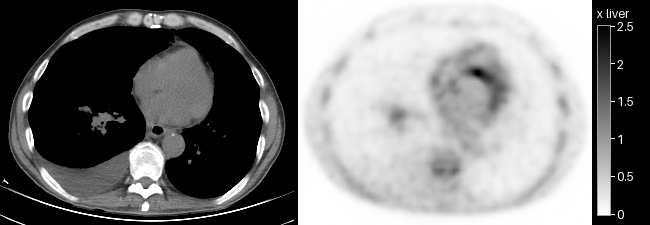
18F-FDG PET/CT, axial view; left: CT; right: PET, darker meaning more uptake.
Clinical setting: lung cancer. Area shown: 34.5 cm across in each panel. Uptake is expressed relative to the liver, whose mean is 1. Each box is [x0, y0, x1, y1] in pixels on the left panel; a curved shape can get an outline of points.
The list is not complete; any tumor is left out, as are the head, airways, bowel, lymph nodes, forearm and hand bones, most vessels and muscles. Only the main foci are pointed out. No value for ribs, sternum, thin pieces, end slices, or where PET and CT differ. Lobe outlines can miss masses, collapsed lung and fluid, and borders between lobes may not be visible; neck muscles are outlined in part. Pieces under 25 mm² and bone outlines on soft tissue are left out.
The slice passes through the chest.
Lower lobe of the left lung, [166, 102, 261, 197], about 0.2 x liver. The lower lobe of the right lung is at [29, 81, 144, 167], about 0.3 x liver. The middle lobe of the right lung is at [39, 27, 172, 94], about 0.2 x liver. Upper lobe of the left lung, [175, 28, 258, 109], about 0.2 x liver. Heart muscle, outline 181,72 205,72 213,82 215,92 212,106 199,118 192,119 189,114 204,103 205,87 200,82 186,83 173,77, about 1.7 x liver. Left atrium [143, 94, 188, 122]: about 0.8 x liver. The right atrium is at [131, 60, 155, 99], about 0.9 x liver. Left ventricle [163, 78, 205, 113]: about 1.1 x liver. Right ventricle, [154, 47, 205, 73], about 0.9 x liver. Aorta, [162, 133, 185, 157], about 0.8 x liver. Left paraspinal muscles, [149, 196, 186, 210], about 0.5 x liver. Right paraspinal muscles [106, 195, 141, 209]: about 0.5 x liver. Sternum at [146, 16, 160, 27]. Vertebrae (parts of two levels): [130, 145, 162, 179] and [129, 185, 161, 197] and [142, 202, 148, 210]. Right ribs at [34, 61, 47, 79] and [23, 93, 31, 111] and [26, 128, 33, 150] and outline 43,169 68,195 75,199 70,199 53,188 44,179 41,172. The left ribs are at [252, 68, 263, 86] and [259, 102, 267, 122] and [256, 137, 263, 161] and [215, 178, 246, 203].